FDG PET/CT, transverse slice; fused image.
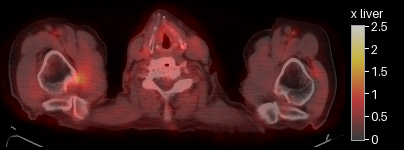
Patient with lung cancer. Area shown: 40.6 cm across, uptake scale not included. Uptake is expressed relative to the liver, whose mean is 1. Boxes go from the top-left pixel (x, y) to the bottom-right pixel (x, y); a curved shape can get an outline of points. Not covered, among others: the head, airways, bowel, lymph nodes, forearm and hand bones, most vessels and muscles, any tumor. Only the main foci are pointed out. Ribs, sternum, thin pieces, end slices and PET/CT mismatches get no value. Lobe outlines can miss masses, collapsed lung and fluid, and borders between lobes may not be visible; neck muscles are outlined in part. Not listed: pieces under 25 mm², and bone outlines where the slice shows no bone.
The slice passes through the lower neck.
Anatomy and uptake:
- Left deep back muscles (part): (174, 93) to (194, 114); mean uptake 0.5 times the liver's
- Right deep back muscles (part): (138, 91) to (158, 111); mean uptake 0.5 times the liver's
- Left clavicle: (259, 103) to (277, 121)
- Right clavicle: (73, 96) to (86, 116)
- Left humerus: (275, 58) to (313, 105); mean uptake 0.2 times the liver's
- Right humerus: (38, 50) to (76, 95); mean uptake 0.3 times the liver's
- Left scapula: (278, 104) to (306, 118)
- Right scapula: (44, 93) to (72, 109); mean uptake 0.5 times the liver's
- Cervical vertebrae (parts of two levels): outline (165, 58) (172, 59) (177, 66) (185, 62) (187, 71) (182, 66) (174, 77) (151, 79) (166, 98) (157, 89) (144, 87) (144, 79) (140, 76) (148, 74) (150, 71) (147, 67) (151, 61) and (164, 79) to (194, 95) and (165, 112) to (168, 118); mean uptake 0.6 times the liver's